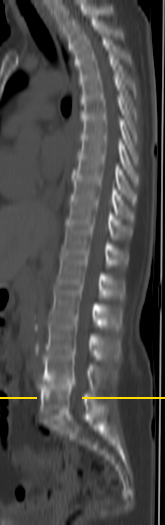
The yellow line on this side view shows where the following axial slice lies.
The line crosses the L5 vertebral body.
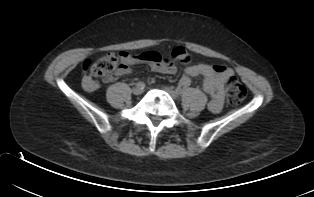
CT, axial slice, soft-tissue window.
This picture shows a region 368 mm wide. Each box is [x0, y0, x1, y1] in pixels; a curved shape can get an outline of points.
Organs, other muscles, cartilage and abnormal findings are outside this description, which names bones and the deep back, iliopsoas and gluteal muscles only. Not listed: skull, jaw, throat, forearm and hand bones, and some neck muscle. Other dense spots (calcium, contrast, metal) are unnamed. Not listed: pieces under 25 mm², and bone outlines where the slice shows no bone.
The L5 vertebra is at outline 152,90 165,92 178,113 188,121 178,122 174,118 171,126 164,125 156,134 154,148 151,150 151,131 148,125 137,122 137,117 124,117 122,112 133,108. The left ilium is at outline 257,96 262,99 255,109 221,127 206,146 198,142 206,125 228,117. Right ilium at outline 58,79 89,105 106,115 109,129 100,131 87,111 59,87. Left deep back muscles at [158, 135, 196, 158]. Right deep back muscles: [107, 126, 148, 155]. The left gluteus medius is at outline 247,113 252,114 249,120 223,135 218,135 226,125. The right gluteus medius is at [69, 99, 91, 121]. Left psoas at [180, 87, 205, 114]. Right psoas: [106, 83, 131, 107].